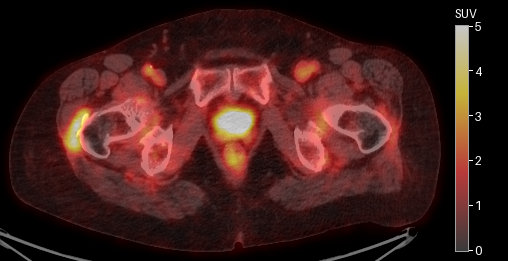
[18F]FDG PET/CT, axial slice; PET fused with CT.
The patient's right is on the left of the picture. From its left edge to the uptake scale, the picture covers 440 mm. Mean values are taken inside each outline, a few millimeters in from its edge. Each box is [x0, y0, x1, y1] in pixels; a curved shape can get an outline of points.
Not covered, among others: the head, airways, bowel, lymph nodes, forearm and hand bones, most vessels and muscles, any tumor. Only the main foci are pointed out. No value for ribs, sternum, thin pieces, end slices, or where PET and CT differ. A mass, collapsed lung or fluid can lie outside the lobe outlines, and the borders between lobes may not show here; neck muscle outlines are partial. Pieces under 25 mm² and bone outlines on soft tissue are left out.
Pelvic level.
Urinary bladder, [214, 102, 253, 123], peak over SUV 5, where the scale ends. Left femoral artery: [310, 60, 320, 71]. The right femoral artery is at [142, 64, 152, 75]. Left femoral vein, [294, 61, 310, 80], SUVmean about 2.4. The right femoral vein is at [152, 69, 166, 84]. Left gluteus maximus, [271, 152, 399, 208], SUVmean about 0.7. Right gluteus maximus, [77, 163, 202, 217], SUVmean about 0.7. The left iliopsoas is at [317, 71, 352, 98], SUVmean about 0.9. The right iliopsoas is at [117, 73, 147, 94], SUVmean about 1.0. The left pubic bone is at [233, 65, 272, 103], SUVmean about 1.6. The left ischium is at [294, 125, 323, 171], SUVmean about 1.5. Right ischium, [141, 126, 172, 174], SUVmean about 1.6. The right pubic bone is at [189, 70, 229, 106], SUVmean about 1.4. The left femur is at [321, 100, 390, 152], SUVmean about 0.7. The right femur is at [77, 98, 153, 158], SUVmean about 0.9.
There is increased uptake at [73, 121, 79, 132] and [72, 136, 76, 144] (highest among them: peak over SUV 5, where the scale ends).